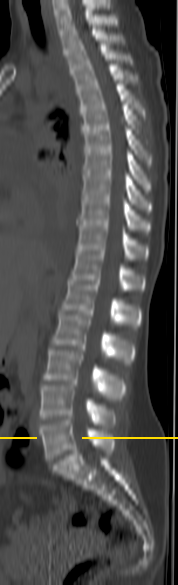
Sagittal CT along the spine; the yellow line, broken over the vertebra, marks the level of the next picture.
The slice is at L5.
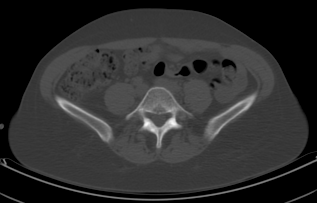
CT, axial slice, bone window.
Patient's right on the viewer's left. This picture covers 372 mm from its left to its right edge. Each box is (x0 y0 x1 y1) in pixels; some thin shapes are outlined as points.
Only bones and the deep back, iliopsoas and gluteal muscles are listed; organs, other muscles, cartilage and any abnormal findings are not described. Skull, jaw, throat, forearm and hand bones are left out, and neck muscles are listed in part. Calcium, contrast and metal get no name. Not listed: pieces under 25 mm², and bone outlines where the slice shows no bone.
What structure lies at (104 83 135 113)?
Right psoas.
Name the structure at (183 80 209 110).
Left psoas.
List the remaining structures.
L5 vertebra: outline 154,87 166,89 190,114 188,117 174,118 178,127 163,134 159,147 156,145 157,136 153,132 141,130 144,123 141,118 126,118 139,105 147,91
Right deep back muscles: (113 129 154 162)
Left deep back muscles: (163 133 203 161)
Right ilium: outline 56,96 106,123 111,130 112,139 109,142 104,141 89,125 64,110 58,104
Left ilium: outline 254,93 255,97 246,110 225,124 211,139 205,136 212,118